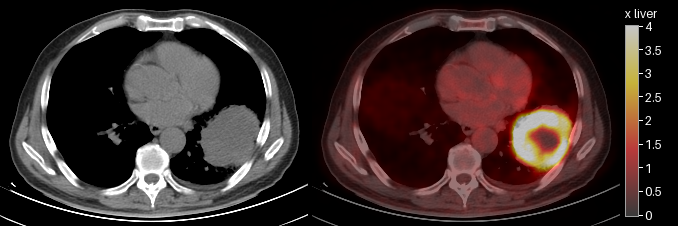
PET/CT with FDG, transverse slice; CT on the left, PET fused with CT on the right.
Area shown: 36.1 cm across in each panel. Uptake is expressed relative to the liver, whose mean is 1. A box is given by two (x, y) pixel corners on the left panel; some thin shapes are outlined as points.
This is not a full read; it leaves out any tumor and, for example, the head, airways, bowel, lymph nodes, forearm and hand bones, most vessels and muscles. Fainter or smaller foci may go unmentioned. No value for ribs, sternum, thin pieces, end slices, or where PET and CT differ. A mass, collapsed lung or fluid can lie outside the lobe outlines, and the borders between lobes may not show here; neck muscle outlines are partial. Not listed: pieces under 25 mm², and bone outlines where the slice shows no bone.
Thoracic level.
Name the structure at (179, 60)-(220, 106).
Myocardium.
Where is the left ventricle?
At (185, 82)-(203, 101).
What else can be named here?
Vertebrae (parts of two levels): outline (162, 151) (166, 156) (166, 163) (160, 174) (165, 184) (153, 188) (139, 186) (137, 184) (140, 179) (138, 154) (141, 155) (140, 162) (143, 169) (159, 170) (166, 161) (160, 155) and (142, 188)-(158, 203)
Right atrium: (124, 59)-(143, 97); mean uptake 0.8 times the liver's
Right ventricle: (156, 43)-(198, 75); mean uptake 0.7 times the liver's
Left ribs: (220, 30)-(247, 50) and (262, 72)-(271, 96) and (257, 122)-(268, 145) and outline (246, 163) (250, 163) (250, 166) (245, 174) (231, 187) (223, 191) (228, 181) and (165, 170)-(194, 194)
Right lower lobe: (47, 108)-(152, 187); mean uptake 0.4 times the liver's
Left atrium: (138, 94)-(193, 124); mean uptake 0.8 times the liver's
Left scapula: (265, 138)-(282, 159)
Right ribs: (79, 28)-(97, 41) and (41, 80)-(49, 109) and (42, 128)-(56, 154) and (60, 163)-(78, 186) and outline (135, 170) (137, 178) (124, 192) (111, 195) (102, 193) (105, 190) (123, 184) (131, 177)
Left deep back muscles: (156, 191)-(189, 208); mean uptake 0.5 times the liver's
Sternum: (143, 17)-(177, 30)
Right middle lobe: (48, 33)-(160, 114); mean uptake 0.4 times the liver's
Left lower lobe: (170, 125)-(223, 185); mean uptake 0.5 times the liver's
Right deep back muscles: (120, 191)-(148, 206); mean uptake 0.5 times the liver's
Right upper lobe: (104, 28)-(152, 42)
Left upper lobe: outline (195, 29) (214, 31) (248, 54) (255, 63) (264, 86) (264, 115) (257, 109) (252, 96) (241, 89) (231, 89) (218, 95) (224, 80) (221, 66) (209, 53) (177, 36) (183, 31); mean uptake 0.3 times the liver's
Aorta: (142, 66)-(171, 94) and (160, 127)-(185, 152); mean uptake 0.7 times the liver's
Right scapula: outline (23, 143) (31, 147) (53, 173) (44, 169) (27, 152)
Increased uptake in the chest, left of the midline, next to the left lower lobe and a left rib covers (197, 107)-(261, 173) (peak above 4 times the liver's mean, the top of the scale).